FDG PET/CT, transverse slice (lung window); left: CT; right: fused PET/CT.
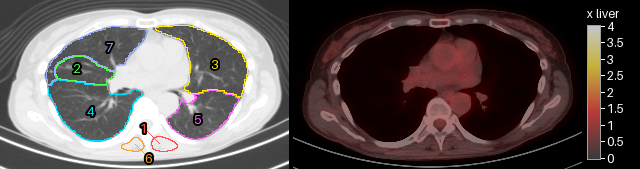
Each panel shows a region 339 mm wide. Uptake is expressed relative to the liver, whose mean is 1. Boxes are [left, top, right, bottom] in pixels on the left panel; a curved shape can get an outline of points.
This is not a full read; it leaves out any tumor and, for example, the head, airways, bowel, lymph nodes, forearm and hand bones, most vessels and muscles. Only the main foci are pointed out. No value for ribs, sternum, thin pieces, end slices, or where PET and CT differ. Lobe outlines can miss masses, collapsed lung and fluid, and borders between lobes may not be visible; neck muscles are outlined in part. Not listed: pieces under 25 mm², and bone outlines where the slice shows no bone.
Thoracic level.
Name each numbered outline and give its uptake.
1: left deep back muscles, mean uptake 0.3 times the liver's
2: right middle lobe, mean uptake 0.2 times the liver's
3: left upper lobe, mean uptake 0.2 times the liver's
4: right lower lobe, mean uptake 0.2 times the liver's
5: left lower lobe, mean uptake 0.2 times the liver's
6: right deep back muscles
7: right upper lobe, mean uptake 0.2 times the liver's
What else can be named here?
Aorta: [137, 43, 161, 67] and [157, 93, 178, 115]; mean uptake 0.7 times the liver's
Pulmonary artery: outline 168,40 175,41 182,47 181,68 178,72 165,75 142,87 119,87 114,84 119,76 157,68 164,59 164,43 and [187, 95, 193, 100]; mean uptake 0.7 times the liver's
Left scapula: [229, 96, 266, 128]
Right scapula: [28, 111, 70, 139]
Sternum: [136, 19, 156, 27]
Vertebrae (parts of two levels): outline 142,99 155,107 160,129 150,130 154,122 145,117 138,123 143,130 137,130 125,142 123,139 135,124 134,107 and [141, 135, 151, 148]
Right ribs: [84, 25, 94, 33] and [49, 46, 60, 58] and [38, 63, 46, 74] and [41, 81, 46, 94] and [49, 102, 61, 126] and outline 130,118 133,121 132,126 122,139 116,143 94,147 85,145 82,142 100,143 110,140 125,128
Left ribs: [200, 24, 214, 32] and [233, 42, 244, 51] and [247, 60, 253, 70] and [245, 77, 251, 93] and [227, 103, 240, 124] and outline 161,117 164,118 168,126 178,135 195,143 186,143 173,138 161,124